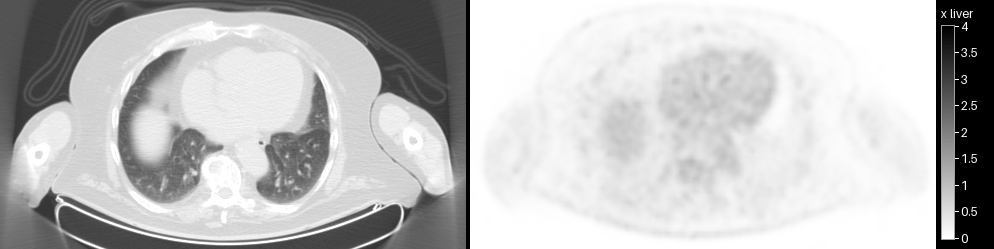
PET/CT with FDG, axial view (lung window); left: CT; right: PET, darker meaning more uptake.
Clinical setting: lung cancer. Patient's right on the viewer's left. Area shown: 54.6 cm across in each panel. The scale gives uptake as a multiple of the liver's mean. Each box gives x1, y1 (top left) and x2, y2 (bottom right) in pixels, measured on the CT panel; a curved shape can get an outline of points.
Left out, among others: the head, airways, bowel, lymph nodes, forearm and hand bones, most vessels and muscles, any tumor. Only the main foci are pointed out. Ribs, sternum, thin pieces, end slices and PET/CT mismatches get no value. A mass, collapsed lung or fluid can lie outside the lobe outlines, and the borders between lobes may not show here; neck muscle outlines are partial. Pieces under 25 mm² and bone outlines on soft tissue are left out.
Thoracic level.
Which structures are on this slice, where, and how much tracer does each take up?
Structures:
- Liver: x1=145 y1=117 x2=159 y2=143
- Left lower lobe: x1=256 y1=129 x2=329 y2=203; mean uptake 0.3 times the liver's
- Right lower lobe: x1=118 y1=116 x2=222 y2=202; mean uptake 0.4 times the liver's
- Right middle lobe: outline 179,48 185,48 185,51 172,71 150,89 149,104 142,106 135,115 120,116 124,98 141,71 163,53
- Left upper lobe: x1=297 y1=73 x2=329 y2=132
- Myocardium: outline 272,54 286,55 297,62 302,72 303,87 298,105 288,121 279,128 264,131 258,126 276,120 291,101 296,85 292,67 284,61 271,61 257,71 247,88 241,91 232,91 232,88 253,63; mean uptake 0.7 times the liver's
- Left atrium: x1=211 y1=110 x2=256 y2=139; mean uptake 0.7 times the liver's
- Right atrium: x1=180 y1=71 x2=215 y2=125; mean uptake 0.7 times the liver's
- Left ventricle: x1=229 y1=61 x2=295 y2=125; mean uptake 0.8 times the liver's
- Right ventricle: x1=202 y1=47 x2=267 y2=90; mean uptake 0.7 times the liver's
- Aorta: x1=238 y1=142 x2=268 y2=177; mean uptake 0.8 times the liver's
- Left deep back muscles: x1=229 y1=208 x2=265 y2=221; mean uptake 0.2 times the liver's
- Right deep back muscles: x1=181 y1=208 x2=218 y2=221; mean uptake 0.3 times the liver's
- Left humerus: x1=403 y1=127 x2=421 y2=149; mean uptake 0.2 times the liver's
- Right humerus: x1=28 y1=143 x2=49 y2=165
- Sternum: x1=210 y1=26 x2=251 y2=39
- Vertebrae (parts of two levels): x1=202 y1=156 x2=253 y2=211 and x1=222 y1=210 x2=226 y2=221; mean uptake 0.8 times the liver's
- Right ribs: x1=145 y1=52 x2=156 y2=61 and x1=121 y1=74 x2=131 y2=93 and x1=113 y1=108 x2=117 y2=128 and x1=111 y1=144 x2=119 y2=164 and outline 130,192 134,192 155,206 170,210 167,212 152,211 137,201
- Left ribs: x1=318 y1=71 x2=330 y2=92 and x1=330 y1=104 x2=336 y2=119 and x1=330 y1=131 x2=337 y2=148 and x1=315 y1=162 x2=331 y2=191 and x1=265 y1=203 x2=295 y2=212